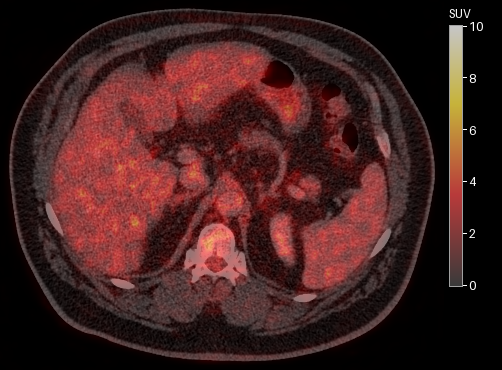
18F-FDG PET/CT, axial slice; fused image.
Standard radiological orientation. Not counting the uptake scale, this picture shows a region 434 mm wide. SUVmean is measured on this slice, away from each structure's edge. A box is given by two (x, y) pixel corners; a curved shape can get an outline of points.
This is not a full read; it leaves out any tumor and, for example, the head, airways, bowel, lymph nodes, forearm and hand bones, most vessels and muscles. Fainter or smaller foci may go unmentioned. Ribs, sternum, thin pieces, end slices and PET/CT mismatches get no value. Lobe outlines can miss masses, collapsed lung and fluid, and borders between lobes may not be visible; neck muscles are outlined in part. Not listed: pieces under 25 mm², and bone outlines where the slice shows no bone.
Abdominal level.
Outlined structures:
- Left adrenal gland: (258, 184)-(279, 203)
- Right adrenal gland: (169, 192)-(197, 209)
- Gallbladder: (120, 104)-(151, 141); SUVmean 1.9
- Left kidney: (271, 213)-(293, 261); SUVmean 3.4
- Liver: (54, 41)-(273, 274) and (189, 156)-(205, 169); SUVmean 2.7
- Pancreas: (241, 132)-(280, 149) and (303, 176)-(319, 192)
- Spleen: (300, 162)-(387, 288); SUVmean 2.5
- Stomach: (254, 59)-(311, 137); SUVmean 2.3; within 1 cm of its outline or inside it: peak SUV 4.7 in this picture
- Aorta: (217, 190)-(242, 217); SUVmean 2.9
- Inferior vena cava: (180, 167)-(208, 189); SUVmean 3.1
- Portal and splenic vein: (175, 148)-(196, 163) and (288, 185)-(308, 200); SUVmean 2.0
- Left deep back muscles: (218, 281)-(291, 326); SUVmean 0.9
- Right deep back muscles: (126, 275)-(207, 320); SUVmean 0.8
- Vertebra: (192, 224)-(237, 283); SUVmean 2.5 away from the focus
- Right ribs: (47, 204)-(62, 235) and (185, 251)-(194, 267) and (112, 279)-(133, 288)
- Left ribs: (378, 133)-(390, 157) and (369, 230)-(390, 258) and (235, 254)-(247, 274) and (294, 295)-(314, 300)
Increased uptake in or close to the left kidney lies at (277, 234)-(283, 243); peak SUV 4.8 in this picture.
A focus of increased uptake lies in the spine, at (202, 230)-(228, 251); peak SUV 5.3 in this picture.